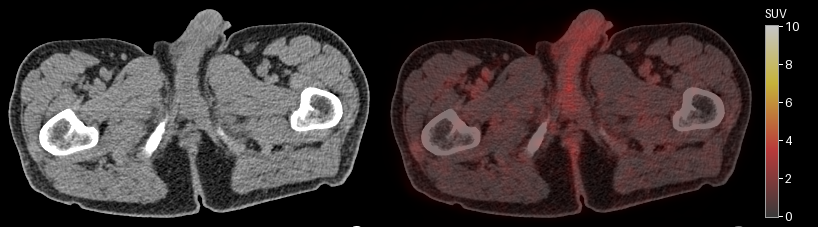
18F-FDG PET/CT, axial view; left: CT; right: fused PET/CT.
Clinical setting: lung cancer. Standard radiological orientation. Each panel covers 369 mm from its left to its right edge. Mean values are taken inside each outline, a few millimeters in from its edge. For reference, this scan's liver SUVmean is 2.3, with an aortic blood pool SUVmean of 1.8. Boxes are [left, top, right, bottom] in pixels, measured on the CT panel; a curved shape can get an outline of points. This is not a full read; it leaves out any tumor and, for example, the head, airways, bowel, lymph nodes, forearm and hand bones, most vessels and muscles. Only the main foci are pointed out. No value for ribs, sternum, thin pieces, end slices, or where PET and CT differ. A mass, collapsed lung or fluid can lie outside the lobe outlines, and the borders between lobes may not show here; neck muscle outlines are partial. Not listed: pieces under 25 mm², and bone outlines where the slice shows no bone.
Pelvic level.
| Structure | Location | Uptake |
|---|---|---|
| left gluteus maximus | [234, 139, 339, 190] | SUVmean 0.7 |
| right gluteus maximus | [44, 160, 163, 199] | SUVmean 0.7 |
| right inferior pubic (ischiopubic) ramus and ischium | [144, 122, 163, 153] | - |
| left femur | [291, 87, 342, 131] | SUVmean 0.5 |
| right femur | [39, 109, 97, 155] | SUVmean 0.5 |